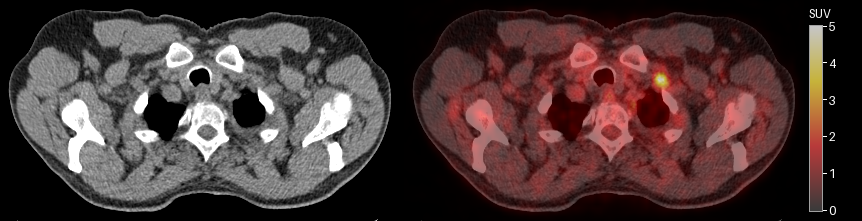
PET/CT with FDG, axial view; CT on the left, PET fused with CT on the right.
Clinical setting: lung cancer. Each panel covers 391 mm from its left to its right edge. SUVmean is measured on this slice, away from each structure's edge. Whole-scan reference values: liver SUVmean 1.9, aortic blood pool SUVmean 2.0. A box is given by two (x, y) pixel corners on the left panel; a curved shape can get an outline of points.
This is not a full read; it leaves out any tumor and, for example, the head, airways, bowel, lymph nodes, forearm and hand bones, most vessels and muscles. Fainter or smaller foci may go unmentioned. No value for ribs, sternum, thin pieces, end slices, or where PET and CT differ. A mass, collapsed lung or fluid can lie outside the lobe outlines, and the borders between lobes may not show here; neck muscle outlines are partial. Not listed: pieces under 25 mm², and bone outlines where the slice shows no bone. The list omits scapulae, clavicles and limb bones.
Lower neck and top of the chest.
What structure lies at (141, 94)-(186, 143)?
Upper lobe of the right lung, mean SUV 0.7, well below the liver.
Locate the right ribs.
At (135, 94)-(148, 113) and (179, 112)-(189, 124) and (135, 131)-(157, 140).
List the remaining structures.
Vertebra: (179, 106)-(228, 159); mean SUV 1.3
Right paraspinal muscles: (170, 144)-(202, 172); mean SUV 0.8
Left ribs: (259, 92)-(274, 113) and (260, 131)-(277, 142)
Left paraspinal muscles: (216, 148)-(244, 176); mean SUV 0.8
Upper lobe of the left lung: (232, 90)-(269, 126); mean SUV 0.9, below the liver
There is a focus of increased uptake in the lower neck or upper chest, left of the midline (peak above the display maximum of SUV 5), at (251, 73)-(263, 86).